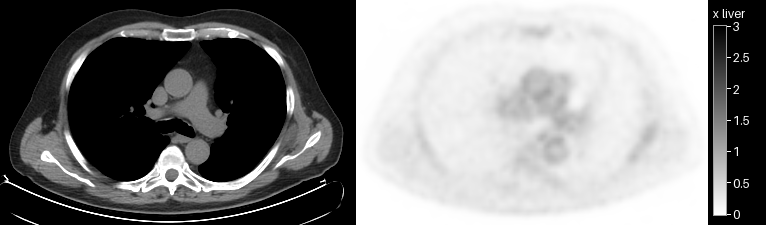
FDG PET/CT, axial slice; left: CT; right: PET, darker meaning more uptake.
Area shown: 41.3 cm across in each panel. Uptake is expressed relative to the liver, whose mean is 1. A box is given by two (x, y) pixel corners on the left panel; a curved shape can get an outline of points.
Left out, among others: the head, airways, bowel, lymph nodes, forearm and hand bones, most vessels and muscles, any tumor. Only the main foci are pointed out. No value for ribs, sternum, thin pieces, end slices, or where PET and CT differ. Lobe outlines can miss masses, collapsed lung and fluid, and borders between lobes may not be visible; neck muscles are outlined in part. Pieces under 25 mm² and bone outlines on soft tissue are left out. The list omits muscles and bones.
Thoracic level.
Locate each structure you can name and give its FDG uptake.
[{"structure": "left lower lobe", "location": "(198, 144)-(258, 182)", "uptake": "mean uptake 0.2 times the liver's"}, {"structure": "right lower lobe", "location": "(100, 136)-(168, 180)", "uptake": "mean uptake 0.3 times the liver's"}, {"structure": "left upper lobe", "location": "(201, 39)-(286, 158)", "uptake": "mean uptake 0.2 times the liver's"}, {"structure": "right upper lobe", "location": "(69, 38)-(190, 167)", "uptake": "mean uptake 0.2 times the liver's"}, {"structure": "aorta", "location": "(164, 69)-(192, 96) and (186, 139)-(209, 164)", "uptake": "mean uptake 0.7 times the liver's"}, {"structure": "pulmonary artery", "location": "(173, 84)-(221, 136)", "uptake": "mean uptake 0.8 times the liver's"}]